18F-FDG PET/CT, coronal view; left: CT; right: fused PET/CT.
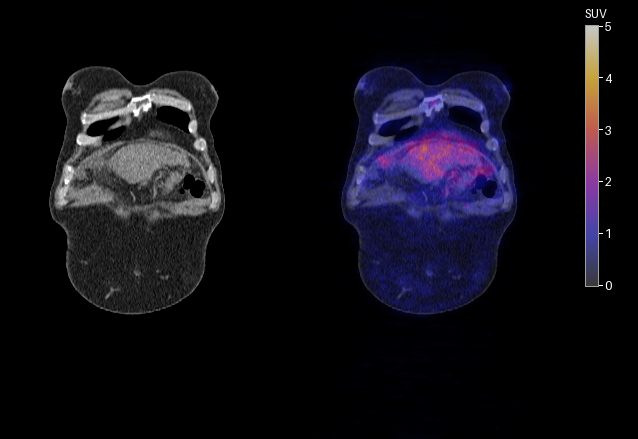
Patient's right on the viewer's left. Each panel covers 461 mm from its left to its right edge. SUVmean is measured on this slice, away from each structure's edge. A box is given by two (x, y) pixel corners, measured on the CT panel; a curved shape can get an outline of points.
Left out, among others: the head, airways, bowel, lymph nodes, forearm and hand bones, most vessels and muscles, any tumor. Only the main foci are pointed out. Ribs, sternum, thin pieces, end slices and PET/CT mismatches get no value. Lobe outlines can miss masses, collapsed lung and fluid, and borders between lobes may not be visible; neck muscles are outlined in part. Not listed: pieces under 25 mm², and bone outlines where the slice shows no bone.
The plane lies in the front part of the trunk.
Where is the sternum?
At (130, 96)-(150, 113).
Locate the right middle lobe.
At (88, 124)-(105, 134) and (106, 129)-(122, 140).
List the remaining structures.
Left upper lobe: (158, 107)-(188, 130)
Stomach: (173, 174)-(177, 179)
Gallbladder: (76, 171)-(84, 177)
Liver: (107, 143)-(188, 183); SUVmean 1.9